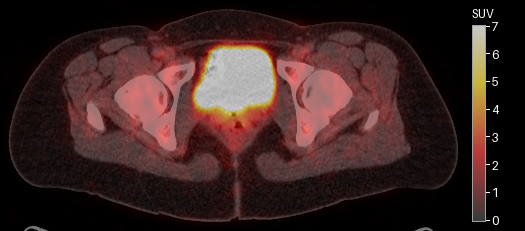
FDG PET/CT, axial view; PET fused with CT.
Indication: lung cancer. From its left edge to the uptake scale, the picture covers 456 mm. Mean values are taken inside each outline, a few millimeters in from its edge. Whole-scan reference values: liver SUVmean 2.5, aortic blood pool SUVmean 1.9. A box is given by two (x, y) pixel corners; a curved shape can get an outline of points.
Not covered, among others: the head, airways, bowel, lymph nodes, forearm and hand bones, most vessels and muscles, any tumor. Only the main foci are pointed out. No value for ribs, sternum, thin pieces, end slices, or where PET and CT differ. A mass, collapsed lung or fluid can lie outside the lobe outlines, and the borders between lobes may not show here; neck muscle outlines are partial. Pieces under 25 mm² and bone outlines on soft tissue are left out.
Pelvis.
[{"structure": "bladder", "location": "(196, 46)-(277, 105)", "uptake": "peak above the display maximum of SUV 7"}, {"structure": "left femoral artery", "location": "(305, 43)-(313, 51)"}, {"structure": "right femoral artery", "location": "(153, 47)-(163, 55)"}, {"structure": "left femoral vein", "location": "(293, 46)-(306, 58)"}, {"structure": "right femoral vein", "location": "(162, 47)-(175, 60)"}, {"structure": "left gluteus maximus", "location": "(262, 121)-(403, 180)", "uptake": "mean SUV 0.7"}, {"structure": "right gluteus maximus", "location": "outline (79, 126) (100, 135) (126, 136) (154, 155) (176, 163) (209, 161) (215, 167) (215, 174) (209, 179) (177, 179) (115, 160) (91, 157) (79, 151) (74, 142) (74, 132)", "uptake": "mean SUV 0.6"}, {"structure": "right gluteus medius", "location": "(71, 87)-(87, 117)"}, {"structure": "left iliopsoas muscle", "location": "(313, 43)-(347, 66)", "uptake": "mean SUV 0.8"}, {"structure": "right iliopsoas muscle", "location": "(117, 47)-(152, 68)", "uptake": "mean SUV 0.9"}, {"structure": "left pelvic bone around the acetabulum", "location": "outline (277, 59) (312, 67) (307, 75) (310, 77) (307, 75) (298, 84) (296, 95) (304, 109) (307, 108) (304, 103) (313, 112) (326, 115) (327, 123) (315, 133) (309, 145) (297, 143) (296, 107) (290, 84) (277, 72)", "uptake": "mean SUV 1.7"}, {"structure": "right acetabulum, superior pubic ramus and ischium", "location": "outline (188, 63) (195, 63) (195, 68) (190, 78) (179, 87) (173, 119) (175, 148) (167, 149) (143, 128) (143, 121) (163, 115) (170, 106) (173, 95) (159, 73) (168, 67)", "uptake": "mean SUV 1.6"}, {"structure": "left femur", "location": "(302, 70)-(352, 116) and (365, 110)-(378, 129)", "uptake": "mean SUV 1.3"}, {"structure": "right femur", "location": "(114, 75)-(166, 121) and (87, 101)-(103, 130)", "uptake": "mean SUV 1.6"}]